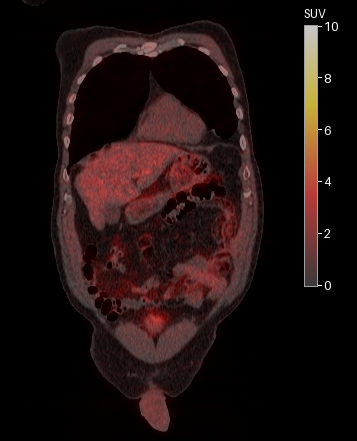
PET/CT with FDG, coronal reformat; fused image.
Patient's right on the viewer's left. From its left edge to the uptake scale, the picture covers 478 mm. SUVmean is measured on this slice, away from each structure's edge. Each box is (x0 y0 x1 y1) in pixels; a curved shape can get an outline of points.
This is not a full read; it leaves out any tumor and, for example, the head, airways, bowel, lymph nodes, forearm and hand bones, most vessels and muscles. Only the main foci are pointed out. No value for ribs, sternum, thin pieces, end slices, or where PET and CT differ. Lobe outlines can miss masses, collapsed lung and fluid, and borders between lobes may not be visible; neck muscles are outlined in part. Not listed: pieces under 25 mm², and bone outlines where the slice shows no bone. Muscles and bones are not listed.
The plane lies in the front part of the trunk.
On this slice:
- Bladder: (149 323 159 331) and (151 315 155 320)
- Gallbladder: (104 206 119 224); mean SUV 0.9
- Liver: (74 143 186 230); mean SUV 2.1
- Lower lobe of the right lung: (70 161 74 164)
- Middle lobe of the right lung: (68 101 144 160); mean SUV 0.2
- Upper lobe of the left lung: (152 47 236 138); mean SUV 0.2
- Upper lobe of the right lung: (74 53 149 110); mean SUV 0.3
- Stomach with its contents: outline 183,154 199,154 206,158 210,163 210,172 205,176 205,179 195,183 189,189 171,192 163,207 146,219 140,222 129,222 127,208 133,201 149,199 157,193 163,193 171,189 169,173 173,166 173,160; mean SUV 1.6
- Heart muscle: (175 111 206 143); mean SUV 1.2
- Left ventricle: (183 116 202 140); mean SUV 1.1
- Right ventricle: (141 94 188 143); mean SUV 1.2
- Portal or splenic vein: (133 173 138 177)